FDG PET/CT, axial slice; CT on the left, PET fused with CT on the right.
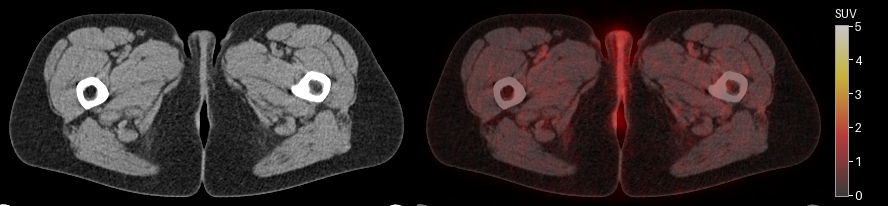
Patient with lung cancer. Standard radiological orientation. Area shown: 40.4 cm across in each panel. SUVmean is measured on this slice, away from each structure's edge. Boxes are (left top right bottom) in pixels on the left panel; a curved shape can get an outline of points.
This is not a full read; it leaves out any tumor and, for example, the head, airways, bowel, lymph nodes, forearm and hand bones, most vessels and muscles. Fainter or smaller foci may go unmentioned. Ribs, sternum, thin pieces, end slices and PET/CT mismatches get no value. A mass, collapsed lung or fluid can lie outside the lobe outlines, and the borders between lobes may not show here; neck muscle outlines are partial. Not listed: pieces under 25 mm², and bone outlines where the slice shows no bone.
Level of the upper thighs, below the pelvic bones.
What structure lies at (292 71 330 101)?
Left femur, SUVmean 0.6.
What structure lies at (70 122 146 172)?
Right gluteus maximus, SUVmean 0.4.
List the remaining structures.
Left gluteus maximus: (263 112 346 172); SUVmean 0.4
Right femur: (76 77 108 108); SUVmean 0.6